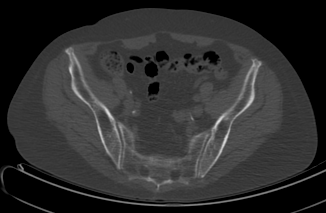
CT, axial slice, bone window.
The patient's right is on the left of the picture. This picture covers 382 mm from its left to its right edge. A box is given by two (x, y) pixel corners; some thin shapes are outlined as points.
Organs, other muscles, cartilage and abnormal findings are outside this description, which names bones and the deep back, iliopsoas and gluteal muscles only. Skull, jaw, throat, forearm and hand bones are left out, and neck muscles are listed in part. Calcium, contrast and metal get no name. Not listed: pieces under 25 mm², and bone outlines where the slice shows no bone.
The slice passes through the pelvis.
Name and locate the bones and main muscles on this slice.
Structures:
- Left ilium: outline (253, 59) (261, 63) (254, 82) (254, 98) (233, 120) (218, 158) (204, 176) (200, 177) (199, 163) (209, 138) (208, 133) (241, 93)
- Right ilium: outline (67, 48) (72, 48) (91, 92) (116, 122) (121, 143) (118, 167) (103, 146) (92, 110) (72, 90) (69, 58) (65, 52)
- Sacrum: outline (119, 124) (132, 133) (134, 150) (138, 154) (166, 159) (187, 156) (190, 140) (202, 132) (206, 133) (207, 137) (197, 162) (198, 175) (192, 177) (187, 184) (173, 181) (161, 184) (157, 190) (152, 181) (137, 177) (129, 179) (120, 165) (123, 142)
- Left deep back muscles: (169, 185)-(177, 188)
- Right deep back muscles: (135, 179)-(153, 188)
- Left gluteus maximus: outline (256, 140) (262, 142) (253, 153) (222, 176) (208, 181) (211, 173) (224, 159)
- Right gluteus maximus: outline (60, 128) (70, 130) (111, 163) (122, 181) (110, 178) (89, 163) (67, 142)
- Left gluteus medius: outline (271, 78) (276, 81) (280, 93) (277, 124) (271, 130) (254, 135) (226, 152) (226, 145) (233, 132) (264, 106) (267, 83)
- Right gluteus medius: outline (50, 67) (54, 67) (58, 73) (59, 89) (63, 97) (94, 126) (98, 144) (91, 143) (70, 126) (49, 117) (43, 88) (45, 74)
- Left gluteus minimus: outline (259, 70) (265, 71) (268, 77) (263, 101) (253, 113) (236, 122) (237, 117) (255, 97) (255, 80)
- Right gluteus minimus: outline (62, 60) (66, 63) (70, 86) (88, 108) (88, 113) (73, 103) (62, 89) (59, 71) (59, 63)
- Left iliopsoas: outline (244, 63) (249, 63) (249, 68) (235, 100) (223, 113) (212, 116) (198, 98) (200, 87) (209, 83) (216, 93) (226, 89)
- Right iliopsoas: (82, 62)-(125, 107)